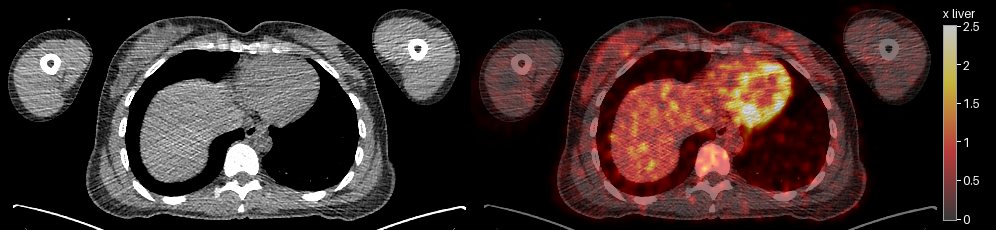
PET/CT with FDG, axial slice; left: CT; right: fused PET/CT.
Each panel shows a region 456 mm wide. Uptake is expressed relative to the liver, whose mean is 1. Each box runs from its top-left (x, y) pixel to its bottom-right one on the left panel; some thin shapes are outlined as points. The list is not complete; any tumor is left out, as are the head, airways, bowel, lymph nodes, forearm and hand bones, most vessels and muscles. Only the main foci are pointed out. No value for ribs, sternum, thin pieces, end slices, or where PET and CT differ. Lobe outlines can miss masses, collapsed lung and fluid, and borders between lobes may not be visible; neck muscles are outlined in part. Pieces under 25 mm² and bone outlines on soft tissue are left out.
Level of the lung bases and upper abdomen.
On this slice:
- Liver: (140, 80) to (227, 180); here 0.9 times the whole liver's mean
- Lower lobe of the left lung: (262, 109) to (359, 191); about 0.3 x liver
- Lower lobe of the right lung: outline (147, 100) (138, 129) (138, 154) (142, 166) (157, 181) (170, 184) (195, 178) (208, 163) (214, 139) (239, 129) (244, 132) (244, 137) (237, 138) (225, 149) (221, 169) (209, 183) (185, 194) (156, 194) (137, 180) (125, 143) (131, 104); about 0.4 x liver
- Middle lobe of the right lung: (131, 50) to (238, 103); about 0.2 x liver
- Upper lobe of the left lung: (309, 60) to (354, 111); about 0.1 x liver
- Heart muscle: outline (295, 64) (314, 68) (320, 82) (317, 98) (298, 120) (291, 123) (276, 124) (265, 120) (261, 112) (262, 102) (279, 74); peak above the display maximum of 2.5 x liver
- Left ventricle: (275, 68) to (312, 112); about 1.1 x liver
- Right ventricle: (236, 57) to (294, 107); about 1.0 x liver
- Aorta: (254, 135) to (273, 152); about 0.6 x liver
- IVC: (213, 107) to (242, 132); about 0.8 x liver
- Left paraspinal muscles: (247, 191) to (295, 210); about 0.3 x liver
- Right paraspinal muscles: (193, 191) to (238, 210); about 0.2 x liver
- Left humerus: (408, 38) to (427, 60); about 0.1 x liver
- Right humerus: (40, 53) to (60, 74); about 0.3 x liver
- Sternum: (232, 43) to (257, 52)
- Vertebra: (224, 144) to (258, 175) and (216, 184) to (260, 198); about 1.1 x liver
- Right ribs: (145, 59) to (164, 75) and (125, 91) to (134, 104) and (119, 117) to (126, 135) and (121, 148) to (127, 167) and (133, 181) to (154, 200) and (164, 197) to (185, 203)
- Left ribs: (318, 59) to (337, 76) and (349, 94) to (358, 107) and (358, 121) to (364, 136) and (356, 148) to (361, 164) and (335, 171) to (352, 190) and (304, 191) to (324, 200)